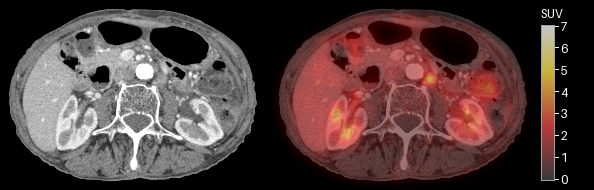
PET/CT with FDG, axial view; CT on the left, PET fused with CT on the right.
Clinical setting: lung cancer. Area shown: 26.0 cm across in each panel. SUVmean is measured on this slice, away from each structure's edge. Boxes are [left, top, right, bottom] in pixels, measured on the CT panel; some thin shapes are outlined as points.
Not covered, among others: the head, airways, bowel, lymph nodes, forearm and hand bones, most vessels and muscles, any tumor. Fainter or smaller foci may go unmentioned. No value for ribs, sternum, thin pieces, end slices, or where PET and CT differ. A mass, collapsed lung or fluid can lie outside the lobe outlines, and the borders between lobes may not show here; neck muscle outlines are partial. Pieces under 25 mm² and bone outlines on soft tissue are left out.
The slice passes through the abdomen.
On this slice:
- Left kidney: [176, 99, 223, 145]; SUVmean about 2.4
- Right kidney: [56, 96, 96, 148]; SUVmean about 2.7
- Liver: [23, 43, 73, 150]; SUVmean about 1.9
- Pancreas: [94, 48, 127, 68]; SUVmean about 1.5
- Stomach: [148, 25, 213, 68]; SUVmean about 0.3
- Aorta: [136, 63, 153, 79]; SUVmean about 1.6
- Inferior vena cava: [114, 69, 132, 79]
- Left deep back muscles: [142, 140, 198, 175]; SUVmean about 0.7
- Right deep back muscles: [70, 140, 129, 176]; SUVmean about 0.6
- Left psoas: [163, 92, 176, 125]; SUVmean about 1.0
- Right psoas: [96, 92, 110, 122]; SUVmean about 1.0
- Vertebra: outline 122,83 153,86 159,102 159,124 181,137 162,135 159,141 153,133 140,136 135,168 131,168 134,155 132,136 118,130 113,132 112,138 106,131 93,133 110,125 116,116; SUVmean about 1.1